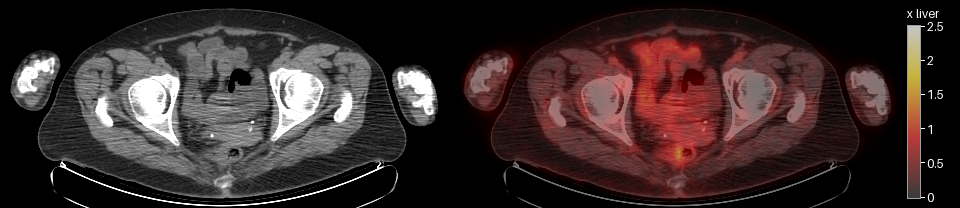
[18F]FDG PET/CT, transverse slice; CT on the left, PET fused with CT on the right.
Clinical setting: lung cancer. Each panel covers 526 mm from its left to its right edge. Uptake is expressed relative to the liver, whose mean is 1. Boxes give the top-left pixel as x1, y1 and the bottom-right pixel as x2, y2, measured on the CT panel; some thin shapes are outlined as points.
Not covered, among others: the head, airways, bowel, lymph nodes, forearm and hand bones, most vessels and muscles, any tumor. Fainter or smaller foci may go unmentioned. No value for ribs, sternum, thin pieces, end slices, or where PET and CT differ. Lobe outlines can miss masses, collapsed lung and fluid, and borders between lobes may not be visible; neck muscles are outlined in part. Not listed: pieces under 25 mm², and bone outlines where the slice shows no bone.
Pelvic level.
[{"structure": "left external iliac or femoral artery", "location": "x1=281 y1=52 x2=290 y2=60"}, {"structure": "right external iliac or femoral artery", "location": "x1=156 y1=57 x2=163 y2=64"}, {"structure": "left external iliac or femoral vein", "location": "x1=272 y1=58 x2=282 y2=69"}, {"structure": "right external iliac or femoral vein", "location": "x1=163 y1=63 x2=171 y2=71"}, {"structure": "left gluteus maximus", "location": "outline 353,118 359,120 357,128 338,146 261,174 246,173 246,168 253,161 276,148 292,143 321,127 344,123", "uptake": "about 0.2 x liver"}, {"structure": "right gluteus maximus", "location": "outline 93,121 107,128 118,128 134,134 157,148 185,159 200,173 203,180 198,181 150,166 112,151 92,133 90,125", "uptake": "about 0.3 x liver"}, {"structure": "right gluteus medius", "location": "x1=76 y1=78 x2=98 y2=115", "uptake": "about 0.4 x liver"}, {"structure": "left gluteus minimus", "location": "x1=332 y1=80 x2=338 y2=93"}, {"structure": "right gluteus minimus", "location": "x1=105 y1=78 x2=113 y2=107"}, {"structure": "left iliopsoas muscle", "location": "x1=284 y1=47 x2=327 y2=69", "uptake": "about 0.2 x liver"}, {"structure": "right iliopsoas muscle", "location": "x1=123 y1=52 x2=161 y2=74", "uptake": "about 0.4 x liver"}, {"structure": "left pelvic bone around the acetabulum", "location": "outline 283,68 295,72 286,86 285,83 281,85 282,95 293,105 313,112 273,140 271,138 279,124 280,113 270,74", "uptake": "about 0.4 x liver"}, {"structure": "right pelvic bone around the acetabulum", "location": "x1=139 y1=75 x2=178 y2=144", "uptake": "about 0.5 x liver"}, {"structure": "coccyx or lowest sacrum", "location": "x1=218 y1=175 x2=231 y2=186"}, {"structure": "left femur", "location": "x1=285 y1=71 x2=323 y2=113 and x1=335 y1=93 x2=351 y2=121", "uptake": "about 0.1 x liver"}, {"structure": "right femur", "location": "x1=128 y1=78 x2=165 y2=118 and x1=96 y1=98 x2=111 y2=125", "uptake": "about 0.3 x liver"}]